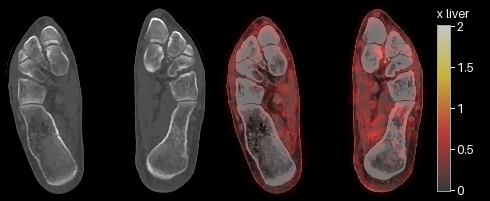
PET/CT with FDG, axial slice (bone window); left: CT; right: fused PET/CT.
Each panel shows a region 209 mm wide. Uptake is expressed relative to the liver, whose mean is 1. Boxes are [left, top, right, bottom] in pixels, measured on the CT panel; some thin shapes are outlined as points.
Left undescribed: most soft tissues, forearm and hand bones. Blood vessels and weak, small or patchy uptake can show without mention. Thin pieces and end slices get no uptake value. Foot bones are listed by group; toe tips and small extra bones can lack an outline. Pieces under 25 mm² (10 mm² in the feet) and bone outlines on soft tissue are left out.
Ankle or foot level.
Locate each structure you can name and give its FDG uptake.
[{"structure": "left metatarsal bones", "location": "[148, 17, 193, 53]", "uptake": "mean uptake 0.1 times the liver's"}, {"structure": "right metatarsal bones", "location": "[19, 24, 59, 59]", "uptake": "mean uptake 0.1 times the liver's"}, {"structure": "left tarsal bones", "location": "[143, 41, 197, 180]", "uptake": "mean uptake 0.1 times the liver's"}, {"structure": "right tarsal bones", "location": "[17, 43, 76, 185]", "uptake": "mean uptake 0.1 times the liver's"}]